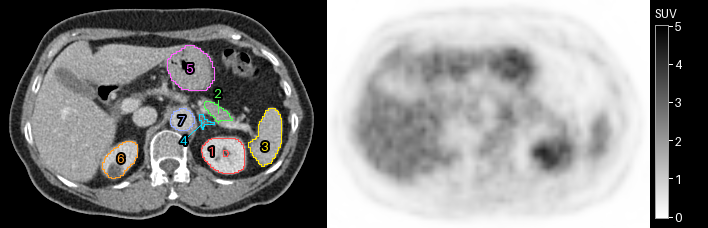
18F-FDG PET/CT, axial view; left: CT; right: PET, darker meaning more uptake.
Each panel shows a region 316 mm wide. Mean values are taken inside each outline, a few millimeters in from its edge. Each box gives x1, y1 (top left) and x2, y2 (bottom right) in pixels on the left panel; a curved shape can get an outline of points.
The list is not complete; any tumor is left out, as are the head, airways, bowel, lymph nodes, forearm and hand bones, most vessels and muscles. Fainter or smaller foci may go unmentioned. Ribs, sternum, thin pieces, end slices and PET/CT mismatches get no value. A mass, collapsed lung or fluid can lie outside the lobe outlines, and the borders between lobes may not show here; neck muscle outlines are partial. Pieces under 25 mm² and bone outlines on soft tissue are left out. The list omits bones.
The slice passes through the abdomen.
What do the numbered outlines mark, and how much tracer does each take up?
1: left kidney, SUVmean 3.1, above the liver
2: pancreas
3: spleen, SUVmean 1.9, below the liver
4: left adrenal gland
5: stomach, SUVmean 2.8, above the liver
6: right kidney
7: aorta, SUVmean 2.3, similar to the liver
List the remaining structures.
Gallbladder: x1=56 y1=70 x2=97 y2=98; SUVmean 1.2, below the liver
Liver: x1=31 y1=41 x2=184 y2=181; SUVmean 2.3
Inferior vena cava: x1=133 y1=107 x2=157 y2=126; SUVmean 1.6, below the liver
Portal and splenic vein: x1=119 y1=98 x2=138 y2=112 and x1=219 y1=121 x2=249 y2=132 and x1=201 y1=107 x2=207 y2=112
Left deep back muscles: x1=181 y1=176 x2=243 y2=204; SUVmean 0.8
Right deep back muscles: x1=101 y1=182 x2=166 y2=207; SUVmean 0.8
On PET there is increased uptake at x1=213 y1=149 x2=220 y2=156, in or next to the left kidney (peak SUV 4.3 in this picture).